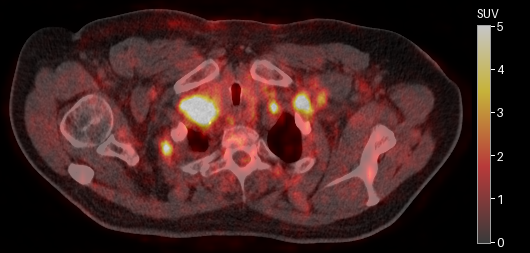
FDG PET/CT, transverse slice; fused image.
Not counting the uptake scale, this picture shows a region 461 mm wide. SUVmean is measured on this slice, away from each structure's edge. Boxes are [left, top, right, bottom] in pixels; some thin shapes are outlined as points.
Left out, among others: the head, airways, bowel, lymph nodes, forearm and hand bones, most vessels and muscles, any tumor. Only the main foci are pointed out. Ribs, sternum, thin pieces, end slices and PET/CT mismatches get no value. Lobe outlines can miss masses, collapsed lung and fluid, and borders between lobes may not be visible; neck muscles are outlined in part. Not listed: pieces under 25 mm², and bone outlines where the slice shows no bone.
The slice passes through the thoracic inlet.
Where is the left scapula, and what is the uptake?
Outline 380,124 392,131 395,143 377,158 373,188 378,199 367,205 367,191 358,178 332,184 357,165 372,129; mean SUV 1.1.
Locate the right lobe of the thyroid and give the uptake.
At [212, 76, 232, 113]; mean SUV 1.4.
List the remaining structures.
Right paraspinal muscles: [205, 171, 237, 200]; mean SUV 0.9
Vertebrae (parts of two levels): [221, 126, 258, 146] and outline 252,146 255,146 261,162 269,164 275,171 253,169 243,178 241,185 228,168 206,177 201,174 209,164 220,160 227,149; mean SUV 1.4
Left ribs: [295, 115, 310, 135] and [259, 141, 274, 158] and [291, 158, 313, 172]
Right clavicle: [174, 60, 218, 93]; mean SUV 1.0
Left clavicle: [251, 60, 291, 85]; mean SUV 1.0
Right scapula: [94, 134, 137, 164] and [69, 163, 94, 184]; mean SUV 0.6
Left lobe of the thyroid: [233, 73, 258, 104]; mean SUV 1.8
Right ribs: [172, 124, 187, 141] and [183, 151, 219, 172]
Upper lobe of the left lung: [268, 115, 299, 160]; mean SUV 0.6
Left paraspinal muscles: [248, 171, 279, 198]; mean SUV 0.7
Upper lobe of the right lung: [189, 131, 205, 149]
Right humerus: [60, 94, 112, 148]; mean SUV 0.5
A focus of increased uptake lies in the chest, right of the midline, next to the right lobe of the thyroid, at [179, 94, 219, 129]; peak above the display maximum of SUV 5. Focal uptake in the lower neck or upper chest, left of the midline, at [293, 92, 313, 117]: peak above the display maximum of SUV 5. A focus of increased uptake lies in the lower neck or upper chest, left of the midline, at [269, 99, 278, 114]; peak above the display maximum of SUV 5. There is a focus of increased uptake in the lower neck or upper chest, right of the midline (peak above the display maximum of SUV 5), at [161, 140, 172, 155]. Focal uptake in the lower neck or upper chest, left of the midline, at [318, 93, 324, 105]: SUV up to 3.1 here.